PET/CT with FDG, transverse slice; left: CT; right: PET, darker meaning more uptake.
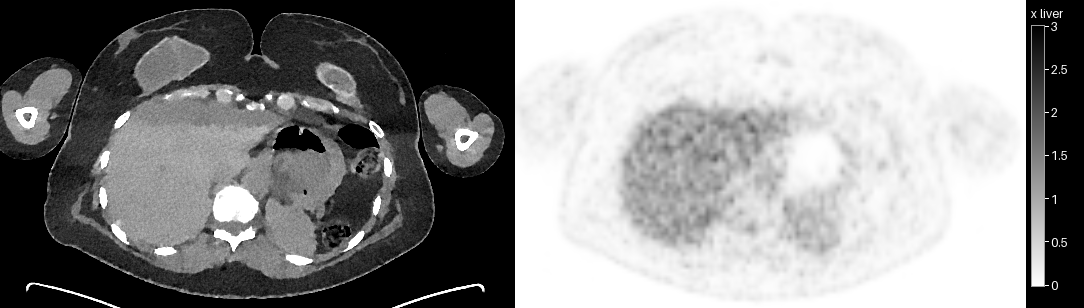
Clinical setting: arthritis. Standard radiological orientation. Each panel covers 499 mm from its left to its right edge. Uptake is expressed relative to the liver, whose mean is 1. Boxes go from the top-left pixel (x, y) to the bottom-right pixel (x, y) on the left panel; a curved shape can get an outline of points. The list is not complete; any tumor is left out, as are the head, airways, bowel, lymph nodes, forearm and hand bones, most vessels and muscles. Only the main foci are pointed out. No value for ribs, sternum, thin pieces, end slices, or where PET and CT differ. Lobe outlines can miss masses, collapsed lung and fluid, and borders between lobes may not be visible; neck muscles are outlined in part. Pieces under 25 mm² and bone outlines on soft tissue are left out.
Abdominal level.
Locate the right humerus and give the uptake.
At (15, 106) to (37, 128); mean uptake 0.1 times the liver's.
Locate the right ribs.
At (115, 113) to (128, 127) and (101, 151) to (108, 167) and (100, 188) to (106, 209) and (112, 225) to (130, 244) and (155, 247) to (176, 255).
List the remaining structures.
Left ribs: (332, 105) to (339, 112) and (369, 122) to (384, 136) and (385, 159) to (390, 176) and (372, 197) to (379, 213) and (345, 231) to (362, 250) and (285, 254) to (311, 264)
Spleen: (265, 198) to (315, 255); mean uptake 0.8 times the liver's
Right deep back muscles: (172, 239) to (228, 269); mean uptake 0.3 times the liver's
Vertebra: (215, 190) to (254, 221) and (215, 230) to (254, 251)
Left humerus: (456, 127) to (478, 149); mean uptake 0.1 times the liver's
Inferior vena cava: (212, 170) to (225, 177)
Liver: (106, 98) to (283, 243); here 1.1 times the whole liver's mean
Stomach: (262, 123) to (346, 209); mean uptake 0.2 times the liver's
Aorta: (241, 169) to (268, 192); mean uptake 0.8 times the liver's
Left deep back muscles: (237, 242) to (287, 275); mean uptake 0.3 times the liver's